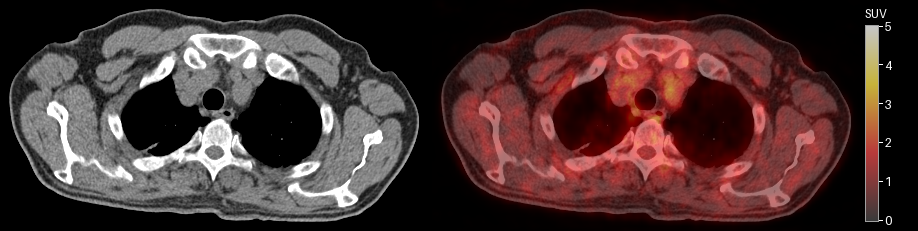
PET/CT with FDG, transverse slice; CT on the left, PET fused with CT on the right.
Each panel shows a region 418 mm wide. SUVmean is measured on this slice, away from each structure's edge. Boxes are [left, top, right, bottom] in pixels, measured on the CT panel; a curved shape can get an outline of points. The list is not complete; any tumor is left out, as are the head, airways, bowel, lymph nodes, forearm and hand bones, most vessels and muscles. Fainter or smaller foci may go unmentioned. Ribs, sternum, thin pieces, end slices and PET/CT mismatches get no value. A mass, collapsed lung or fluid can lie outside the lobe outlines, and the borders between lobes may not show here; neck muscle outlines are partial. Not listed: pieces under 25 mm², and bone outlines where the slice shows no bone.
The slice passes through the chest.
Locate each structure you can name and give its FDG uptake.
Left upper lobe, [232, 78, 320, 167], SUVmean 0.5. Right upper lobe [123, 77, 206, 154]: SUVmean 0.7. Left deep back muscles, [218, 168, 253, 191], SUVmean 1.2. Right deep back muscles, [171, 163, 208, 188], SUVmean 1.3. Left clavicle at [242, 52, 258, 68]. Right clavicle, [183, 46, 205, 68], SUVmean 1.9. The left scapula is at outline 377,130 382,136 380,142 368,148 363,165 354,172 348,185 357,198 353,203 342,206 332,195 309,196 289,189 291,184 297,183 304,192 321,193 343,184 362,160 365,135, SUVmean 1.0. Right scapula, outline 53,101 67,111 67,138 73,151 84,160 121,167 132,176 132,180 106,174 90,164 79,165 77,161 71,166 70,183 58,178 55,171 66,161 60,124 47,112, SUVmean 1.2. Sternum: [189, 34, 257, 59]. Vertebra, outline 215,120 228,125 230,153 250,163 250,170 226,164 212,178 209,169 197,159 178,161 186,152 194,154 200,150 204,129, SUVmean 1.8. Right ribs: outline 169,57 173,60 173,65 168,74 161,77 159,81 149,82 140,87 143,78 151,77 157,71 158,66 and [109, 117, 122, 137] and outline 197,133 199,139 196,144 186,147 177,158 164,162 153,170 143,170 134,164 135,160 141,158 171,154 192,141. Left ribs at [267, 54, 297, 81] and [321, 106, 331, 133] and [232, 136, 244, 153] and [289, 162, 319, 176].